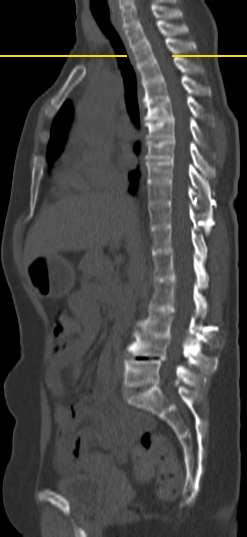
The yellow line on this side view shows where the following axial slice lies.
The line runs through the body of T3.
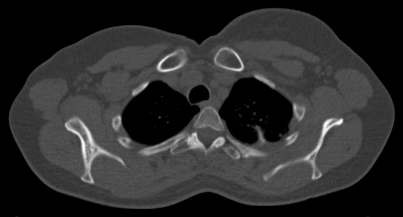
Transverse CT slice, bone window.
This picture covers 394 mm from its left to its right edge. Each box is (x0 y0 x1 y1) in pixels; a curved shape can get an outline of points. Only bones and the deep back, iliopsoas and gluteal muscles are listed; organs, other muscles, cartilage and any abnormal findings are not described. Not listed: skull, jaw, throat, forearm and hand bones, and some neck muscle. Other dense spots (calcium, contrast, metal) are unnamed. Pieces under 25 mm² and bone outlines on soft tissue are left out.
Labeled structures:
T3 vertebra: (194 106 223 130)
Part of T4: (171 132 203 153) and (224 146 239 158) and (212 137 223 145)
Left 1st rib: (254 74 274 87)
Left 2nd rib: (294 103 304 121)
Left 3rd rib: (285 132 297 145)
Left 4th rib: (227 136 245 156) and (248 148 263 155)
Right 1st rib: (132 82 148 96)
Right 2nd rib: (112 116 120 130)
Right 3rd rib: (118 137 131 147)
Right 4th rib: outline 186,131 189,131 186,136 169,148 148,155 140,152 144,148 158,145
Left clavicle: (214 47 244 71)
Right clavicle: (155 50 186 72)
Left scapula: outline 330,117 341,118 342,123 330,128 324,136 315,159 321,173 318,178 311,177 310,166 303,162 291,163 266,178 278,165 309,152 318,140 323,122
Right scapula: outline 72,116 79,117 96,141 121,158 124,164 99,156 91,166 93,183 84,181 81,178 80,139 64,126
Left deep back muscles: (209 151 237 173)
Right deep back muscles: (168 151 199 173)